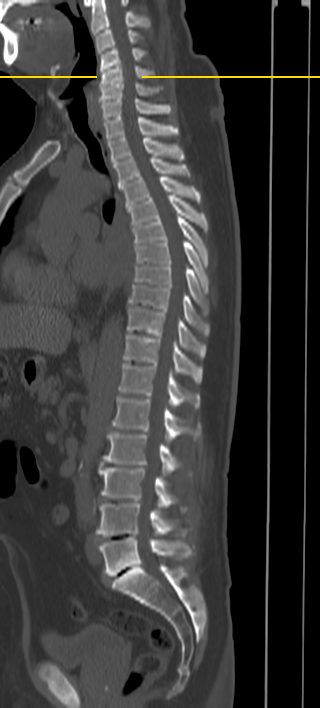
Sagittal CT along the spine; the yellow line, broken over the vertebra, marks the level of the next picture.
The line crosses the C5 vertebral body.
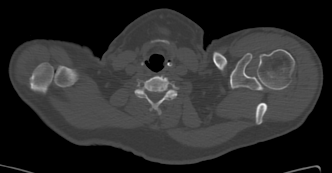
Axial CT, bone window.
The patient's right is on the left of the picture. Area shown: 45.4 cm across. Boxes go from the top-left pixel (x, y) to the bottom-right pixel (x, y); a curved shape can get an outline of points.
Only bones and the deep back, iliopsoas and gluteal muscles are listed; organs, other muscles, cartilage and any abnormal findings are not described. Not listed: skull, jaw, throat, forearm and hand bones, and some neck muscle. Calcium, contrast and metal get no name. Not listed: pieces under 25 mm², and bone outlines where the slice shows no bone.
Anatomy:
- C5 vertebra: outline (154, 76) (162, 76) (168, 82) (173, 81) (173, 84) (178, 87) (175, 89) (168, 83) (166, 89) (162, 91) (143, 90) (153, 103) (160, 101) (166, 94) (176, 93) (171, 100) (165, 98) (159, 104) (160, 114) (153, 108) (150, 110) (151, 104) (147, 98) (140, 97) (134, 92) (141, 90) (144, 85) (143, 82) (137, 85) (138, 79) (144, 82)
- Part of C6: (167, 90) to (174, 93)
- Left clavicle: (213, 52) to (226, 71)
- Right clavicle: (54, 66) to (78, 86)
- Left humerus: (257, 49) to (294, 89)
- Left scapula: (230, 53) to (265, 90) and (255, 102) to (267, 123)
- Right scapula: (30, 63) to (54, 93)
- Left deep back muscles (part): (163, 105) to (176, 121)